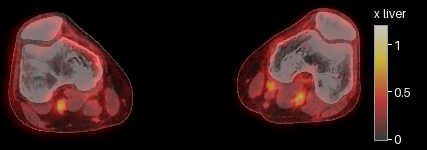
PET/CT with FDG, transverse slice; fused image.
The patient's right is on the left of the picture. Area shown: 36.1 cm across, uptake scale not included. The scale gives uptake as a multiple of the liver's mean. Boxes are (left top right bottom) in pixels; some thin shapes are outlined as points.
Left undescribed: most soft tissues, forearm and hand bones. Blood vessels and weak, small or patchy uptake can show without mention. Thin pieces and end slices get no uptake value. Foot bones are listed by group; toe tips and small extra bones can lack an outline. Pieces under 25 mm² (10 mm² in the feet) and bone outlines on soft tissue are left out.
At or near the knees.
[{"structure": "left femur", "location": "(270 29 353 102)", "uptake": "mean uptake 0.1 times the liver's"}, {"structure": "right femur", "location": "(19 37 101 102)", "uptake": "mean uptake 0.1 times the liver's"}, {"structure": "left patella", "location": "(316 11 356 39)", "uptake": "mean uptake 0.1 times the liver's"}, {"structure": "right patella", "location": "(21 16 61 41)", "uptake": "mean uptake 0.1 times the liver's"}]